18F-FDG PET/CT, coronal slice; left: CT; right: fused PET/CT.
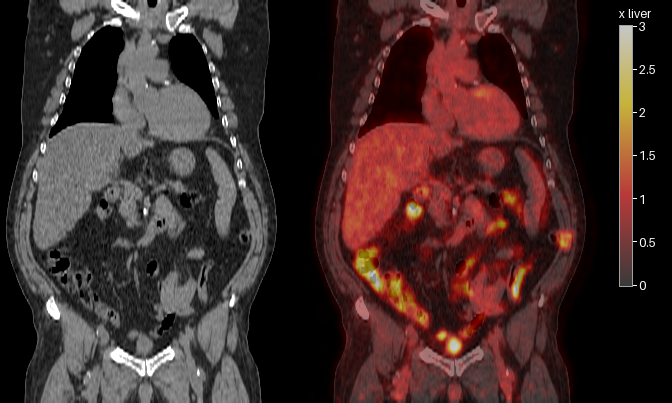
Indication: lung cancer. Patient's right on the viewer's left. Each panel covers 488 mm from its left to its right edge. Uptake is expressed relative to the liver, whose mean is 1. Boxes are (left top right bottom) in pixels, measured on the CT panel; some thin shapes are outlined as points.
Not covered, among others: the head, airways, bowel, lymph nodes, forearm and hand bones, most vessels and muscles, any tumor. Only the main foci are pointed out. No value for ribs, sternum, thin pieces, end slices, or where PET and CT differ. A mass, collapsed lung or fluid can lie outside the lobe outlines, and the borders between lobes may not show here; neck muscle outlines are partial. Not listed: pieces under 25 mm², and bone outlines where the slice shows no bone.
The plane lies in the middle of the trunk.
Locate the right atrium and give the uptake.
At (111 91 143 127); mean uptake 0.8 times the liver's.
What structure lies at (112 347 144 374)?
Right pubic bone, mean uptake 0.5 times the liver's.
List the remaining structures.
Right thyroid lobe: (144 6 150 18)
Left ventricle: (146 94 204 133); mean uptake 0.9 times the liver's
Left iliopsoas: (199 300 227 361); mean uptake 0.3 times the liver's
Urinary bladder: (136 337 152 355); peak over 3 x liver, where the scale ends
Portal and splenic vein: (121 181 141 199) and (152 184 165 193)
Pulmonary artery: (145 59 167 80); mean uptake 0.9 times the liver's
Left upper lobe: (169 34 217 118); mean uptake 0.2 times the liver's
Left external iliac or femoral artery: (185 325 193 340)
Pancreas: (119 191 138 227) and (164 181 184 193); mean uptake 0.7 times the liver's
Right ribs: (104 19 120 24) and (88 31 93 40) and (75 47 80 55) and (69 62 74 71) and (66 78 70 86) and (60 94 64 102) and (51 116 57 124) and (41 144 44 152) and (33 169 36 180)
Inferior vena cava: (122 125 136 136)
Right upper lobe: (74 28 123 80); mean uptake 0.2 times the liver's
Left thyroid lobe: (151 6 160 18)
Right ilium: (47 297 58 318)
Liver: (34 122 154 249); here 1.1 times the whole liver's mean
Stomach: (169 147 195 177); mean uptake 0.6 times the liver's
Right external iliac or femoral artery: (96 325 103 336)
Myocardium: outline 169,84 182,84 183,87 190,87 190,90 198,94 208,109 211,121 204,136 199,136 198,140 167,140 166,136 156,136 155,133 151,133 149,130 147,116 155,128 161,128 162,131 170,131 171,134 194,134 195,131 199,131 203,127 205,119 202,115 202,109 199,108 195,99 191,99 186,93 169,93 168,96 159,96 158,91 161,90 161,87 168,87; mean uptake 1.0 times the liver's
Right clavicle: (111 0 138 21); mean uptake 0.4 times the liver's
Left ilium: (231 297 233 305)
Left pubic bone: (147 347 173 374); mean uptake 0.4 times the liver's
Aorta: (125 41 155 102); mean uptake 0.8 times the liver's
Right iliopsoas: (61 309 95 374); mean uptake 0.4 times the liver's
Right middle lobe: (65 75 116 111); mean uptake 0.2 times the liver's
Right external iliac or femoral vein: (100 331 108 346)
Right lower lobe: (49 106 112 136); mean uptake 0.3 times the liver's
Spleen: (206 147 235 224); mean uptake 0.5 times the liver's
Left ribs: (185 25 193 33) and (202 44 206 52) and (209 62 214 71) and (213 78 218 86) and (217 97 220 105) and (222 116 226 127) and (230 137 235 146) and (238 159 241 168) and (240 181 245 186)
Left external iliac or femoral vein: (179 334 192 365)
Left clavicle: (166 6 187 30); mean uptake 0.5 times the liver's
On PET there is increased uptake at (130 334 135 336) and (140 337 150 352), in or next to the urinary bladder (highest among them: peak over 3 x liver, where the scale ends).
There is increased uptake outside the named organs at (48 250 73 290), (204 269 215 296), (84 281 91 293), (190 222 194 227) and (91 303 93 308) (highest among them: peak over 3 x liver, where the scale ends). Uptake is also increased at (99 203 111 215) (peak over 3 x liver, where the scale ends).